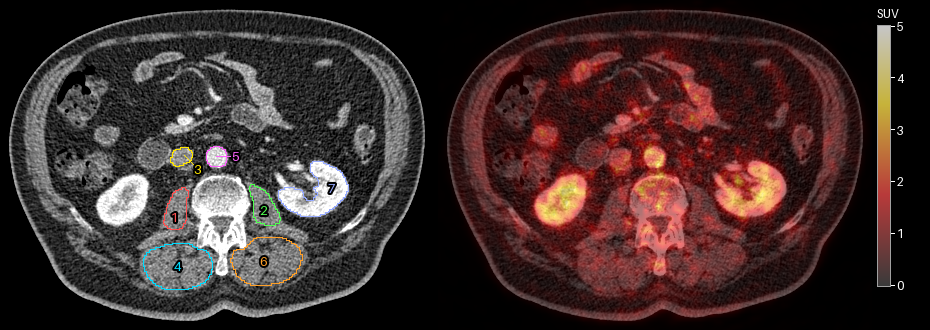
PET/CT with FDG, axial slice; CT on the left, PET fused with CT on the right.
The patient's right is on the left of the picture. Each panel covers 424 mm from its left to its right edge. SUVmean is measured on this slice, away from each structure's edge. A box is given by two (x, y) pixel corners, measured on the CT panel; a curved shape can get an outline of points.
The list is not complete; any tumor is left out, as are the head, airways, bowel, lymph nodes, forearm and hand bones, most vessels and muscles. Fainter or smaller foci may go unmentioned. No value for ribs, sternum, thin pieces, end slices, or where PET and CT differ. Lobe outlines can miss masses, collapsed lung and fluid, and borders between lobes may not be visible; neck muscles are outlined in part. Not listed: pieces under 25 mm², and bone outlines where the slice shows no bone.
The slice passes through the abdomen.
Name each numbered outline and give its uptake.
1: right psoas muscle, mean SUV 0.9
2: left psoas muscle, mean SUV 0.9
3: IVC, mean SUV 1.6
4: right paraspinal muscles, mean SUV 0.9
5: aorta, mean SUV 2.4
6: left paraspinal muscles, mean SUV 0.8
7: left kidney, mean SUV 2.6
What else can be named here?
Right kidney: (96, 175)-(148, 225); mean SUV 2.9
Pancreas: (166, 123)-(185, 134)
Vertebrae (parts of two levels): (191, 175)-(249, 247) and (207, 229)-(236, 274); mean SUV 1.9
Right rib: (70, 207)-(88, 225)
Left rib: (341, 209)-(365, 231)